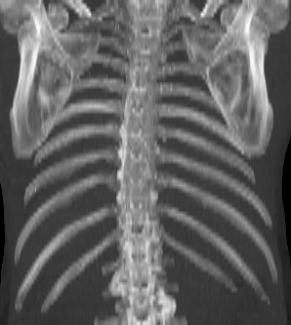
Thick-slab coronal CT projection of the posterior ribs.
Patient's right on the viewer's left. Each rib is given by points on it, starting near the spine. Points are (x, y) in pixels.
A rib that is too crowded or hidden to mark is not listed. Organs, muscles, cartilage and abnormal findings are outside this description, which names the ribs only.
Right 1st rib: (118, 7) (98, 9)
Left 1st rib: (177, 6)
Right 2nd rib: (118, 18) (75, 23)
Left 2nd rib: (176, 18) (218, 28)
Right 3rd rib: (118, 30) (97, 24)
Left 3rd rib: (177, 30)
Right 4th rib: (116, 46)
Left 4th rib: (174, 46)
Right 5th rib: (114, 62) (95, 58)
Left 5th rib: (172, 68) (192, 70)
Right 6th rib: (111, 85) (91, 82)
Left 6th rib: (169, 89) (190, 92) (209, 101)
Right 7th rib: (109, 105) (88, 105) (67, 112)
Left 7th rib: (167, 110) (188, 114) (208, 123)
Right 8th rib: (108, 128) (87, 130) (66, 137)
Left 8th rib: (166, 130) (187, 137) (207, 147)
Right 9th rib: (107, 153) (87, 157) (66, 167)
Left 9th rib: (166, 153) (187, 163) (207, 172)
Right 10th rib: (107, 178) (87, 184) (66, 195)
Left 10th rib: (166, 180) (187, 189) (207, 199)
Right 11th rib: (108, 212) (87, 220) (67, 233)
Left 11th rib: (166, 211) (187, 220) (209, 235)
Right 12th rib: (110, 240) (89, 255) (70, 273)
Left 12th rib: (168, 239) (189, 254) (211, 267)